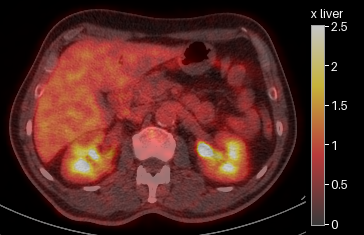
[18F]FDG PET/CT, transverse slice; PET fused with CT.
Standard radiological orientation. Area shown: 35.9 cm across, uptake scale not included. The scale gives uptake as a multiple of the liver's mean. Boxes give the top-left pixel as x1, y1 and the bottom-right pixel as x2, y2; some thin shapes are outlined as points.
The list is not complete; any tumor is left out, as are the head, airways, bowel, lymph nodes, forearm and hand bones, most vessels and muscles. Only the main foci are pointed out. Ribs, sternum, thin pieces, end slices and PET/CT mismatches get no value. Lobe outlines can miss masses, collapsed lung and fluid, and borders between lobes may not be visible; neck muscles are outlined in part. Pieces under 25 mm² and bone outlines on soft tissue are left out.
The slice passes through the abdomen.
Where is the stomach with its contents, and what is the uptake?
At x1=174 y1=40 x2=214 y2=74; about 0.3 x liver.
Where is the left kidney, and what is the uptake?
At x1=198 y1=131 x2=245 y2=182; about 1.5 x liver.
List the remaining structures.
Right kidney: x1=61 y1=131 x2=109 y2=183; about 1.7 x liver
Right ribs: x1=35 y1=84 x2=43 y2=97 and x1=26 y1=121 x2=30 y2=134 and x1=40 y1=168 x2=52 y2=179 and x1=83 y1=186 x2=98 y2=190
Left psoas muscle: x1=176 y1=139 x2=188 y2=165
Left ribs: x1=269 y1=87 x2=276 y2=99 and x1=277 y1=122 x2=282 y2=134 and x1=257 y1=166 x2=266 y2=177 and x1=218 y1=188 x2=232 y2=190
Liver: x1=34 y1=37 x2=181 y2=161; mean uptake on this slice 1.0 times the whole liver's mean
Right paraspinal muscles: x1=70 y1=180 x2=145 y2=211; about 0.3 x liver
Pancreas: x1=132 y1=71 x2=166 y2=102; about 0.6 x liver
Left paraspinal muscles: x1=158 y1=176 x2=219 y2=209; about 0.3 x liver
Vertebrae (parts of two levels): x1=133 y1=127 x2=174 y2=161 and x1=136 y1=166 x2=144 y2=183 and x1=162 y1=166 x2=169 y2=182 and x1=141 y1=172 x2=164 y2=202; about 0.9 x liver
IVC: x1=127 y1=106 x2=147 y2=120
Right psoas muscle: x1=120 y1=141 x2=130 y2=168
Aorta: x1=155 y1=103 x2=176 y2=125; about 0.8 x liver
Increased uptake in or close to the left kidney lies at x1=198 y1=143 x2=220 y2=157, x1=222 y1=163 x2=234 y2=171 and x1=229 y1=145 x2=236 y2=158; highest among them: peak above the display maximum of 2.5 x liver. Increased uptake in or close to the right kidney lies at x1=74 y1=158 x2=89 y2=172 and x1=88 y1=149 x2=98 y2=159; brightest of these: peak above the display maximum of 2.5 x liver.